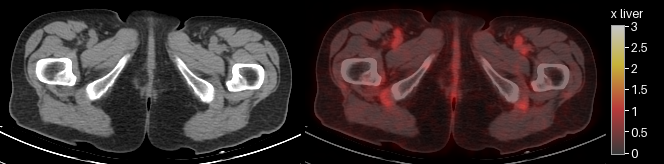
[18F]FDG PET/CT, axial slice; left: CT; right: fused PET/CT.
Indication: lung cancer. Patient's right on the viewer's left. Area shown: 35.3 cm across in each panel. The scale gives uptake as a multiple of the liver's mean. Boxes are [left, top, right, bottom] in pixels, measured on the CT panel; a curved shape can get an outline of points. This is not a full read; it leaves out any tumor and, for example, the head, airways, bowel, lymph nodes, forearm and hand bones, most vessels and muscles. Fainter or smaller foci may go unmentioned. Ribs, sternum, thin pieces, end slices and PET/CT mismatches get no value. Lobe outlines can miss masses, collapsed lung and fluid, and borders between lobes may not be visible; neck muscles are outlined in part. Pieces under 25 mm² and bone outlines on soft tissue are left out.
Pelvis.
| Structure | Location | Uptake |
|---|---|---|
| left gluteus maximus | [186, 101, 251, 139] | about 0.3 x liver |
| right gluteus maximus | [38, 95, 110, 133] | about 0.3 x liver |
| right iliopsoas muscle | [69, 53, 73, 58] | - |
| left ischiopubic ramus and ischium | outline 176,58 196,77 212,86 213,97 210,101 203,101 195,92 178,68 | about 0.2 x liver |
| right ischiopubic ramus and ischium | outline 126,55 126,61 112,83 99,97 90,99 87,96 87,86 108,74 | about 0.2 x liver |
| left femur | [228, 63, 264, 90] | about 0.2 x liver |
| right femur | [35, 57, 75, 85] | about 0.2 x liver |